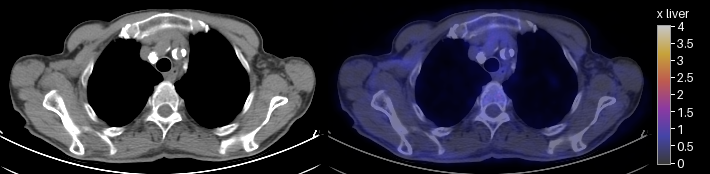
[18F]FDG PET/CT, axial view; CT on the left, PET fused with CT on the right.
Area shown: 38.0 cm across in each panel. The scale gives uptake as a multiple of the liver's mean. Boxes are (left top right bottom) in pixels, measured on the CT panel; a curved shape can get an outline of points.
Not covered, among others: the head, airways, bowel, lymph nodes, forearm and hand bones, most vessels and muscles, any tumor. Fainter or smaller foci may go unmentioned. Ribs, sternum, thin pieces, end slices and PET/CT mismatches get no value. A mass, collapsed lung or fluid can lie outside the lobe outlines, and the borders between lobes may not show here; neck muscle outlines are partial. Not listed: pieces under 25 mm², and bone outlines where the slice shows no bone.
Thoracic level.
[{"structure": "left upper lobe", "location": "(175 32 248 127)", "uptake": "mean uptake 0.2 times the liver's"}, {"structure": "right upper lobe", "location": "(89 39 162 126)", "uptake": "mean uptake 0.2 times the liver's"}, {"structure": "left deep back muscles", "location": "(168 124 193 143)", "uptake": "mean uptake 0.3 times the liver's"}, {"structure": "right deep back muscles", "location": "(136 123 160 142)", "uptake": "mean uptake 0.3 times the liver's"}, {"structure": "left scapula", "location": "outline 275,95 284,96 287,100 271,112 255,134 257,147 246,150 243,143 237,140 228,144 224,151 220,151 224,139 243,132 248,133 261,124 270,100", "uptake": "mean uptake 0.3 times the liver's"}, {"structure": "right scapula", "location": "outline 52,90 62,97 78,125 104,130 115,151 111,151 111,146 105,139 94,135 78,135 83,152 71,151 71,139 61,118 43,105 46,94", "uptake": "mean uptake 0.4 times the liver's"}, {"structure": "sternum", "location": "(135 13 193 35)"}, {"structure": "vertebrae (parts of two levels)", "location": "(158 82 172 88) and (145 90 180 136)", "uptake": "mean uptake 0.7 times the liver's"}, {"structure": "right ribs", "location": "(82 65 92 86) and (147 99 150 107) and (86 105 96 120) and (108 127 122 134)"}, {"structure": "left ribs", "location": "(235 49 249 72) and (243 94 252 112) and (216 125 233 135)"}]